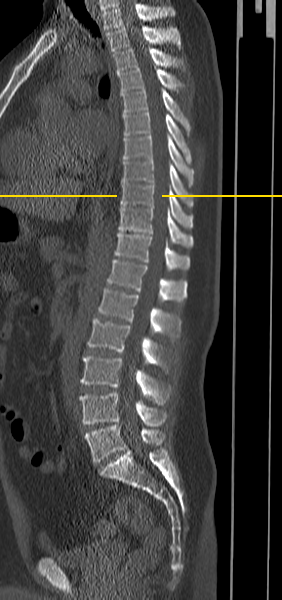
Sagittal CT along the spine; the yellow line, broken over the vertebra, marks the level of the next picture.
The line runs through the body of T9.
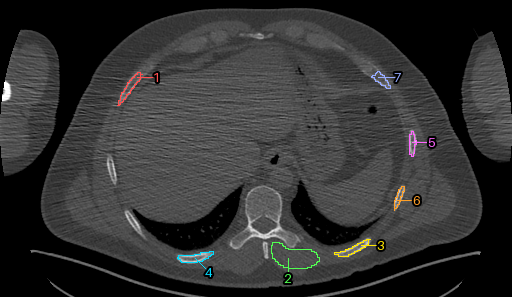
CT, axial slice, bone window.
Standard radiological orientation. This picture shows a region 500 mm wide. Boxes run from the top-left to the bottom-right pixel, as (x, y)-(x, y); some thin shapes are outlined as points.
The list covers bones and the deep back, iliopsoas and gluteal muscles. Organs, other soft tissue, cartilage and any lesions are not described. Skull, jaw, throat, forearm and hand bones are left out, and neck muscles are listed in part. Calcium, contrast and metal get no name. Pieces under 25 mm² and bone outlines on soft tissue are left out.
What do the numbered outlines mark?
1: right 6th rib
2: left deep back muscles
3: left 9th rib
4: right 9th rib
5: left 7th rib
6: left 8th rib
7: left 6th rib
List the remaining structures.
Part of T8: (263, 242)-(267, 258)
T9 vertebra: (231, 186)-(299, 248)
Right 7th rib: (107, 157)-(116, 187)
Right 8th rib: (126, 211)-(146, 239)
Sternum: (251, 33)-(263, 38)
Right humerus: (2, 82)-(11, 100)
Right deep back muscles: (217, 240)-(260, 268)